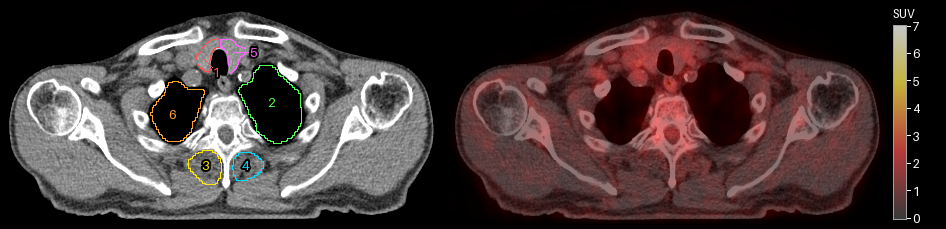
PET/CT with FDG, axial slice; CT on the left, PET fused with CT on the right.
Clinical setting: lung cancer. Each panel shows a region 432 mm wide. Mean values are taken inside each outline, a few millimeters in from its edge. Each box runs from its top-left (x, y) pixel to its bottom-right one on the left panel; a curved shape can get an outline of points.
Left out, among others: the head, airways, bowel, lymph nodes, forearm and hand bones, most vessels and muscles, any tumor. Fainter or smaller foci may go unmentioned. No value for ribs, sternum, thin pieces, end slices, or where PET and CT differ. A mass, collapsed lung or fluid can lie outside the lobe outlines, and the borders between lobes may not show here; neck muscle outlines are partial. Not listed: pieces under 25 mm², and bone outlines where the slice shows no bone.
Level of the thoracic inlet.
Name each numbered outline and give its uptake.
1: right thyroid lobe, SUVmean 1.8
2: left upper lobe, SUVmean 0.5
3: right deep back muscles, SUVmean 0.7
4: left deep back muscles, SUVmean 1.0
5: left thyroid lobe, SUVmean 1.8
6: right upper lobe, SUVmean 0.5
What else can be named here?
Left clavicle: (235, 21) to (287, 42); SUVmean 0.6
Right clavicle: (138, 28) to (201, 55); SUVmean 0.9
Left humerus: (360, 72) to (412, 128); SUVmean 0.4
Right humerus: (27, 79) to (82, 135); SUVmean 0.5
Left scapula: outline (354, 106) (372, 127) (371, 132) (363, 139) (344, 142) (331, 165) (319, 177) (301, 189) (283, 195) (286, 186) (293, 186) (296, 180) (304, 183) (330, 161) (344, 121); SUVmean 1.0
Right scapula: outline (84, 107) (101, 119) (110, 154) (150, 183) (152, 180) (162, 183) (169, 193) (142, 185) (141, 181) (114, 165) (92, 141) (69, 138) and (81, 78) to (99, 93); SUVmean 0.9
Vertebrae (parts of two levels): (207, 96) to (243, 126) and outline (236, 125) (240, 127) (240, 134) (257, 146) (239, 149) (231, 156) (227, 164) (229, 183) (224, 186) (224, 161) (219, 153) (214, 148) (193, 149) (212, 129) (222, 144) (229, 144) (235, 137) (233, 127); SUVmean 2.0
Right ribs: (148, 81) to (163, 97) and (135, 112) to (147, 128) and (178, 123) to (207, 146) and (139, 136) to (172, 151)
Left ribs: (278, 64) to (297, 81) and (305, 93) to (318, 111) and (243, 119) to (259, 137) and (298, 122) to (318, 141)